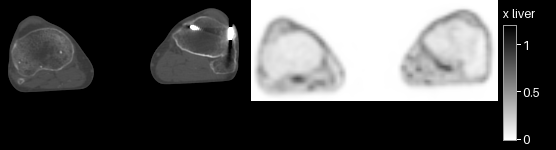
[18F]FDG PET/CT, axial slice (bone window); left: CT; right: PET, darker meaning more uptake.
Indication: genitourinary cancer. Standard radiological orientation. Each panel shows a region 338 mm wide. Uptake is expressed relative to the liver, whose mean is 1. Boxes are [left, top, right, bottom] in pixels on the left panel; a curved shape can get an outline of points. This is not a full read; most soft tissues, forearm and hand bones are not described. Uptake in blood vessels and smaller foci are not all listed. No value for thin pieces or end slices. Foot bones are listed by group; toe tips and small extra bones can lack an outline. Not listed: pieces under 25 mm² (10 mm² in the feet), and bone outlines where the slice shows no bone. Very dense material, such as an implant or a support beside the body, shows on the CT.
Level of the knees.
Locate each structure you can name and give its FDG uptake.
On this slice:
- Left fibula: [210, 56, 235, 73]; mean uptake 0.1 times the liver's
- Right fibula: [17, 76, 25, 83]
- Left tibia: [172, 16, 236, 59]; mean uptake 0.2 times the liver's
- Right tibia: [11, 28, 73, 77]; mean uptake 0.1 times the liver's